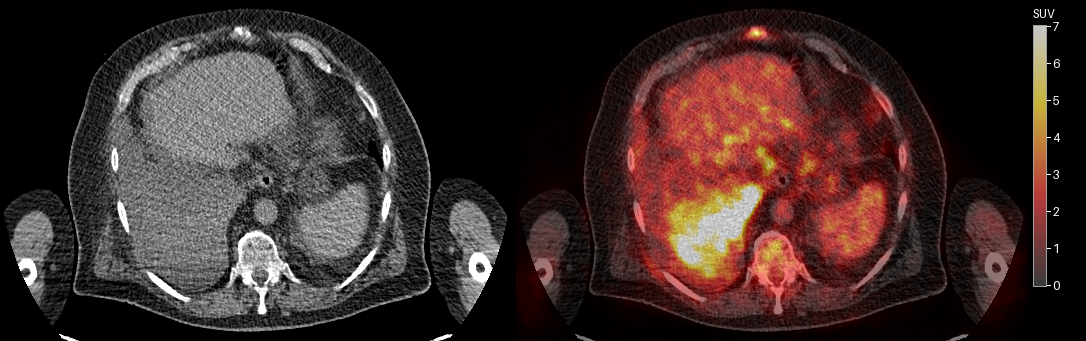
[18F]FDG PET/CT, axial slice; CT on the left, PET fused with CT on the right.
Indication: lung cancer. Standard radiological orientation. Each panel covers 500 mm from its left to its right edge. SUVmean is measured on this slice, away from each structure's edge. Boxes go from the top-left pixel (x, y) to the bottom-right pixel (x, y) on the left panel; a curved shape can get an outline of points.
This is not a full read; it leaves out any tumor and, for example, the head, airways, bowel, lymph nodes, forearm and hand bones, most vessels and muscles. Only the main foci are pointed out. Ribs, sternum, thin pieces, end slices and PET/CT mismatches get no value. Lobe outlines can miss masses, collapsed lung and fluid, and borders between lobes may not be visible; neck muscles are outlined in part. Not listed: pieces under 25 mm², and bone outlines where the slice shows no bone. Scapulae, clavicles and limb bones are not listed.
The slice passes through the abdomen.
[{"structure": "liver", "location": "(144, 53) to (293, 170) and (281, 140) to (288, 144)", "uptake": "SUVmean about 2.6"}, {"structure": "left upper lobe", "location": "(369, 145) to (379, 161)"}, {"structure": "spleen", "location": "(298, 184) to (367, 256)", "uptake": "SUVmean about 2.8"}, {"structure": "stomach", "location": "(286, 156) to (328, 201)", "uptake": "SUVmean about 2.2; in or next to it: peak SUV 4.1 in this picture"}, {"structure": "aorta", "location": "(254, 199) to (277, 224)", "uptake": "SUVmean about 1.9"}, {"structure": "inferior vena cava", "location": "(212, 147) to (240, 169)", "uptake": "SUVmean about 2.0"}, {"structure": "left deep back muscles", "location": "(268, 285) to (320, 310)", "uptake": "SUVmean about 0.9"}, {"structure": "right deep back muscles", "location": "(203, 290) to (256, 313)", "uptake": "SUVmean about 0.9"}, {"structure": "vertebrae (parts of two levels)", "location": "(236, 232) to (281, 284) and (255, 287) to (268, 314)", "uptake": "SUVmean about 3.3"}, {"structure": "right ribs", "location": "(120, 94) to (128, 104) and (112, 148) to (117, 170) and (118, 202) to (128, 232) and (230, 268) to (238, 281) and (149, 273) to (190, 301)"}, {"structure": "left ribs", "location": "(358, 85) to (376, 116) and (383, 145) to (390, 167) and (381, 193) to (390, 221) and (334, 251) to (374, 289) and (282, 265) to (297, 281)"}]
Increased uptake in the lower chest or upper abdomen, right of the midline covers (153, 183) to (246, 277) (peak over SUV 7, where the scale ends).
There is increased uptake at (241, 147) to (258, 174) (peak SUV 5.7 in this picture).